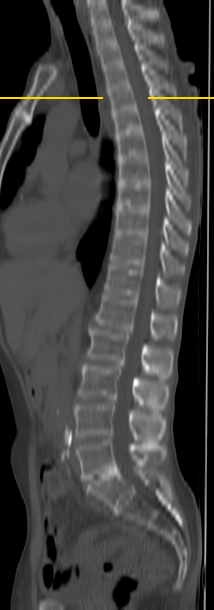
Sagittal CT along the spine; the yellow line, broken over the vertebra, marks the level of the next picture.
The line runs through the body of T5.
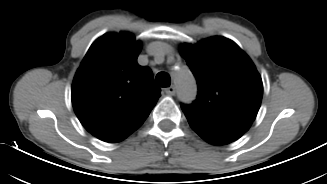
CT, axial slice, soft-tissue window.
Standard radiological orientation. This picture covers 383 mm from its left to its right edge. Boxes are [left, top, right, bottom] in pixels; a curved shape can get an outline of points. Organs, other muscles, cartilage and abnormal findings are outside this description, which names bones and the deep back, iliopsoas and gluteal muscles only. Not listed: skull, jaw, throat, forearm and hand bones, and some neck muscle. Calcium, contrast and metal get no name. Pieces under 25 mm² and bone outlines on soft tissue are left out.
The T5 vertebra is at [148, 97, 182, 145]. Left 2nd rib: [224, 33, 241, 46]. Left 3rd rib: [261, 72, 268, 92]. Left 4th rib: [256, 106, 265, 125]. Left 5th rib: [229, 136, 248, 149]. Right 2nd rib at [86, 30, 104, 50]. Right 3rd rib at [65, 88, 70, 108]. The right 4th rib is at [72, 118, 82, 134]. The right 5th rib is at [92, 139, 114, 150]. Sternum: [141, 26, 187, 38]. The left scapula is at outline 285,109 291,109 293,112 289,116 282,117 276,121 270,136 265,141 251,149 242,152 234,160 227,159 237,152 251,148 265,139 270,132 273,122. The right scapula is at outline 38,110 51,111 56,119 58,130 67,139 88,148 95,154 106,156 110,160 92,160 92,154 87,149 76,146 63,138 56,130 54,120 51,117 41,117. Left deep back muscles at [170, 139, 193, 159]. Right deep back muscles at [136, 138, 161, 158].